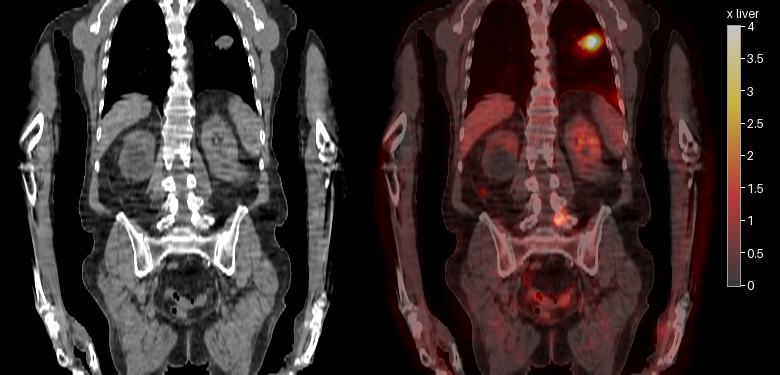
PET/CT with FDG, coronal view; CT on the left, PET fused with CT on the right.
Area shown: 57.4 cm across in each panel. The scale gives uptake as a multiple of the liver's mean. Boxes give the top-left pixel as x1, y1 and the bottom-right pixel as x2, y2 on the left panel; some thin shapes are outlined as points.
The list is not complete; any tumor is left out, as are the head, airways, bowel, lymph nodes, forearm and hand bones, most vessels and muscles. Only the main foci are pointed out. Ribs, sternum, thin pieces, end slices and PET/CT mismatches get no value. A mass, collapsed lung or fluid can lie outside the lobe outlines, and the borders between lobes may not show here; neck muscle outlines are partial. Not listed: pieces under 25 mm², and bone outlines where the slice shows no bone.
The plane lies in the back part of the trunk.
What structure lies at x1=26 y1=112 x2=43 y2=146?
Right humerus, mean uptake 0.3 times the liver's.
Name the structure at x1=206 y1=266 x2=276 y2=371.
Left gluteus maximus, mean uptake 0.3 times the liver's.
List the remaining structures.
Liver: x1=98 y1=94 x2=150 y2=155; here 0.9 times the whole liver's mean
Left gluteus medius: x1=237 y1=216 x2=259 y2=283; mean uptake 0.2 times the liver's
Left humerus: x1=316 y1=119 x2=332 y2=161; mean uptake 0.3 times the liver's
Spleen: x1=227 y1=97 x2=260 y2=155; mean uptake 0.7 times the liver's
Right psoas: x1=151 y1=153 x2=161 y2=196; mean uptake 0.3 times the liver's
Right upper lobe: x1=115 y1=0 x2=158 y2=30; mean uptake 0.2 times the liver's
Right gluteus maximus: x1=98 y1=275 x2=173 y2=374; mean uptake 0.3 times the liver's
Right scapula: outline 106,0 112,0 112,2 109,2 108,5 102,9 101,15 99,16 99,27 97,33 93,33 91,30 91,25 94,25 97,21 98,12
Left scapula: outline 243,0 248,0 249,5 253,6 255,18 259,19 262,25 260,30 256,30 252,9 249,8 248,5 245,5
Aorta: x1=189 y1=44 x2=192 y2=52
Right kidney: x1=120 y1=131 x2=154 y2=174
Left psoas: x1=193 y1=147 x2=210 y2=196
Right ribs: x1=160 y1=3 x2=166 y2=11 and x1=109 y1=19 x2=116 y2=30 and x1=105 y1=41 x2=109 y2=52 and x1=103 y1=56 x2=108 y2=71 and x1=102 y1=78 x2=105 y2=90 and x1=99 y1=100 x2=102 y2=111 and x1=97 y1=128 x2=100 y2=140 and x1=95 y1=162 x2=97 y2=171
Right gluteus medius: x1=105 y1=222 x2=131 y2=280; mean uptake 0.3 times the liver's
Left ilium: x1=215 y1=206 x2=247 y2=274; mean uptake 0.5 times the liver's
Left lower lobe: x1=187 y1=0 x2=254 y2=105; mean uptake 0.4 times the liver's away from the focus
Right ilium: outline 119,212 123,212 126,221 129,222 137,234 142,234 150,266 149,271 143,277 138,277 136,274 134,250 126,228 120,221 116,221 116,216 119,215; mean uptake 0.7 times the liver's
Sacrum: x1=144 y1=234 x2=220 y2=268; mean uptake 0.6 times the liver's
Vertebrae (parts of 14 levels): x1=164 y1=0 x2=171 y2=2 and x1=179 y1=0 x2=186 y2=2 and x1=165 y1=3 x2=185 y2=24 and x1=167 y1=22 x2=184 y2=36 and x1=169 y1=37 x2=184 y2=52 and x1=173 y1=50 x2=184 y2=65 and x1=177 y1=66 x2=182 y2=68 and x1=178 y1=72 x2=184 y2=77 and x1=171 y1=78 x2=190 y2=93 and x1=166 y1=94 x2=190 y2=108 and x1=164 y1=112 x2=192 y2=130 and x1=163 y1=131 x2=190 y2=152 and x1=163 y1=153 x2=173 y2=168 and x1=180 y1=153 x2=189 y2=165 and x1=187 y1=175 x2=196 y2=186 and x1=162 y1=178 x2=173 y2=190 and x1=187 y1=191 x2=202 y2=208 and x1=162 y1=194 x2=177 y2=211 and x1=191 y1=209 x2=213 y2=227 and x1=157 y1=216 x2=173 y2=230 and x1=174 y1=228 x2=189 y2=230; mean uptake 0.7 times the liver's outside the focus
Left kidney: x1=202 y1=119 x2=237 y2=177; mean uptake 0.9 times the liver's
Right lower lobe: x1=103 y1=9 x2=169 y2=115; mean uptake 0.3 times the liver's
Left ribs: x1=185 y1=0 x2=193 y2=11 and x1=233 y1=16 x2=241 y2=27 and x1=243 y1=37 x2=248 y2=49 and x1=249 y1=56 x2=254 y2=68 and x1=252 y1=75 x2=256 y2=86 and x1=256 y1=100 x2=261 y2=115 and x1=261 y1=131 x2=264 y2=143 and x1=260 y1=159 x2=262 y2=168
On PET there is increased uptake at x1=218 y1=141 x2=220 y2=143, in or next to the left kidney (peak uptake 2.1 times the liver's mean).
Focal uptake in the left lung field, in or next to the left lower lobe, at x1=215 y1=31 x2=241 y2=52: peak above 4 times the liver's mean, the top of the scale. There is a focus of increased uptake in the spine (peak uptake 2.1 times the liver's mean), at x1=193 y1=219 x2=197 y2=221. Focal uptake at the edge of the left lower lobe, at x1=250 y1=94 x2=255 y2=102: peak uptake 1.5 times the liver's mean.